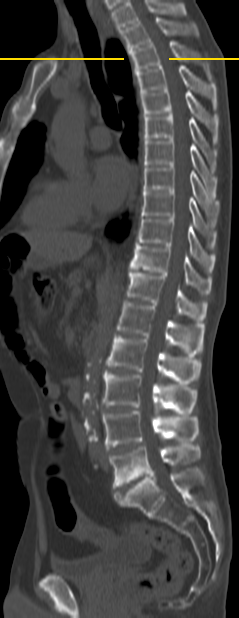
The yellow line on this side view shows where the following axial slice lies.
The line runs through the body of T3.
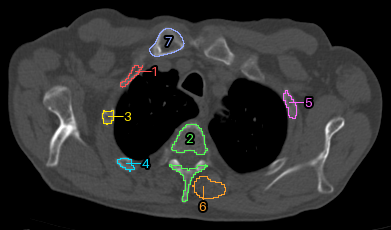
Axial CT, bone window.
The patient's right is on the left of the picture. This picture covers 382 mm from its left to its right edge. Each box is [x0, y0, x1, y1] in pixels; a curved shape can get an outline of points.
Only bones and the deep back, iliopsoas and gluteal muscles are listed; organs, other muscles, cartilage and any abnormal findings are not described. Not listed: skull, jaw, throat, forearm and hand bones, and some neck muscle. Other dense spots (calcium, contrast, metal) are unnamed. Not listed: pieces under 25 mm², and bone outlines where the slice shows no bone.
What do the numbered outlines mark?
1: right 1st rib
2: T3 vertebra
3: right 2nd rib
4: right 3rd rib
5: left 2nd rib
6: left deep back muscles
7: right clavicle
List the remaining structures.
Part of T4: [209, 175, 219, 181] and [169, 159, 179, 164] and [196, 161, 205, 166]
Left 1st rib: [242, 61, 264, 81]
Left 3rd rib: [265, 158, 285, 175]
Right 4th rib: [161, 149, 169, 162]
Sternum: [190, 30, 216, 46]
Left clavicle: [204, 35, 238, 64]
Left scapula: outline 338,115 344,124 331,137 329,154 323,166 323,175 332,190 320,192 316,171 305,163 322,148 325,125 and [279, 164, 301, 177]
Right scapula: [43, 85, 79, 166]
Right deep back muscles: [146, 172, 181, 195]